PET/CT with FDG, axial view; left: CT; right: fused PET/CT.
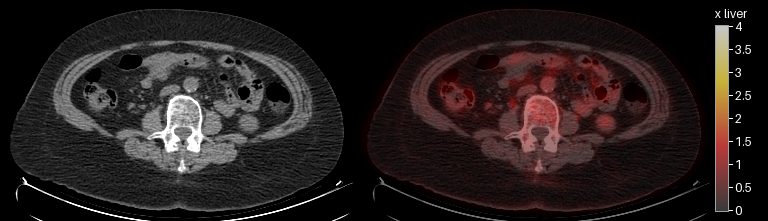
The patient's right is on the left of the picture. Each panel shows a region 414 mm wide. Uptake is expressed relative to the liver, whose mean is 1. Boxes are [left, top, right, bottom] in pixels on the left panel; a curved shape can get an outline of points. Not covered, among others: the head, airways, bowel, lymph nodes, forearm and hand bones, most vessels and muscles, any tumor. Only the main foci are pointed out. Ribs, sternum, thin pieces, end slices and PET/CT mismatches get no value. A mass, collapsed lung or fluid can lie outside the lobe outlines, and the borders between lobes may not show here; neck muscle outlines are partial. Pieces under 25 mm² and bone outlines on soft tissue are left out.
Abdomen.
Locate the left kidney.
At [239, 114, 258, 131].
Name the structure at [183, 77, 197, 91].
Aorta.
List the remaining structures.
Right paraspinal muscles: [127, 142, 176, 170]; about 0.3 x liver
Left psoas muscle: [204, 111, 220, 133]; about 0.4 x liver
Vertebrae (parts of two levels): [148, 96, 205, 151] and [170, 142, 177, 150] and [187, 143, 194, 150] and [178, 161, 185, 171]; about 1.0 x liver
Left paraspinal muscles: [188, 143, 233, 170]; about 0.3 x liver
IVC: [159, 84, 179, 96]
Right psoas muscle: [143, 108, 161, 131]; about 0.4 x liver